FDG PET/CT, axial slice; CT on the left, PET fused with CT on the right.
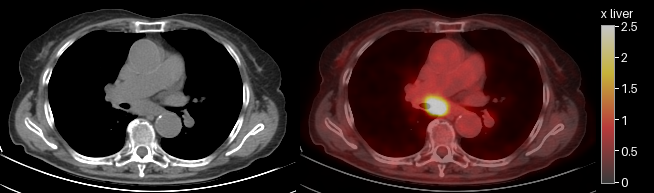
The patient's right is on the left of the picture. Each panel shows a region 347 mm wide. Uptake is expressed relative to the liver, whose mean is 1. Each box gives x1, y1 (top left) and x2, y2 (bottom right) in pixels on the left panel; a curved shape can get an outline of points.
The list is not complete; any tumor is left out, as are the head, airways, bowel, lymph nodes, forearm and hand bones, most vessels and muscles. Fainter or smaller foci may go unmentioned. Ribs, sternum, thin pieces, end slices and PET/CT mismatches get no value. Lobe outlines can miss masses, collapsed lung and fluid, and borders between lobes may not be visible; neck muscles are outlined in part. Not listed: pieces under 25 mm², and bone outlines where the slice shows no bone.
Chest.
The left lower lobe is at x1=161 y1=122 x2=227 y2=159, mean uptake 0.3 times the liver's. Right lower lobe, x1=64 y1=108 x2=135 y2=157, mean uptake 0.3 times the liver's. Left upper lobe, x1=163 y1=30 x2=242 y2=135, mean uptake 0.2 times the liver's. Right upper lobe x1=49 y1=31 x2=141 y2=136: mean uptake 0.2 times the liver's. The aorta is at x1=128 y1=40 x2=160 y2=70 and x1=155 y1=112 x2=181 y2=137, mean uptake 0.8 times the liver's. The pulmonary artery is at x1=115 y1=56 x2=182 y2=100 and x1=186 y1=118 x2=192 y2=125, mean uptake 0.8 times the liver's. Left deep back muscles: x1=146 y1=164 x2=172 y2=175. The right deep back muscles are at x1=114 y1=163 x2=137 y2=174. The left scapula is at x1=226 y1=124 x2=263 y2=154. The right scapula is at x1=25 y1=118 x2=56 y2=148. Sternum at x1=136 y1=22 x2=164 y2=31. The vertebrae (parts of two levels) are at x1=115 y1=122 x2=167 y2=167 and x1=138 y1=164 x2=144 y2=176. Right ribs: x1=57 y1=42 x2=71 y2=57 and x1=43 y1=70 x2=50 y2=84 and x1=45 y1=104 x2=54 y2=128 and outline 128,142 130,148 111,164 82,162 74,156 74,153 91,158 114,155 121,151. Left ribs at x1=227 y1=47 x2=239 y2=65 and x1=243 y1=86 x2=248 y2=106 and x1=229 y1=120 x2=241 y2=143 and outline 156,142 166,154 174,158 189,161 207,159 207,162 195,166 171,164 157,152.
There is a focus of increased uptake in the chest, near the midline, next to the pulmonary artery and the right lower lobe (peak over 2.5 x liver, where the scale ends), at x1=124 y1=98 x2=148 y2=116.